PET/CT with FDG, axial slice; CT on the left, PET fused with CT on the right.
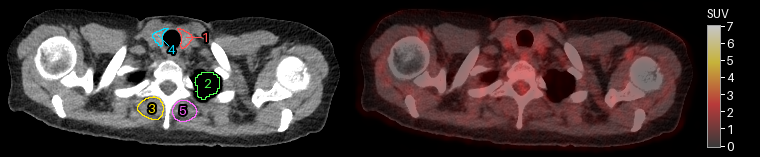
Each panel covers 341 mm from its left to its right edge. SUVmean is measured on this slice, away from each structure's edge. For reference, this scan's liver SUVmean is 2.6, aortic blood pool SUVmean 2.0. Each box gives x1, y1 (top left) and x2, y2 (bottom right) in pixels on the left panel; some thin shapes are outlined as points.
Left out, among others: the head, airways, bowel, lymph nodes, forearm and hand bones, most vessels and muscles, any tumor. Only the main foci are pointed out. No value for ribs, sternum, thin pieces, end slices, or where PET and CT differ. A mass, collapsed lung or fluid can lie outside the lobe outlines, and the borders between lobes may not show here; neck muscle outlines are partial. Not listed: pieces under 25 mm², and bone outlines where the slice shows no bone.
Level of the thoracic inlet.
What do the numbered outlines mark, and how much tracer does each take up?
1: left thyroid lobe
2: left upper lobe
3: right deep back muscles, SUVmean 1.0
4: right thyroid lobe
5: left deep back muscles, SUVmean 1.0
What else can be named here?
Left clavicle: x1=212 y1=44 x2=231 y2=77
Right clavicle: outline 122,49 124,50 122,60 110,82 105,87 95,90 110,63
Left humerus: x1=275 y1=56 x2=311 y2=93; SUVmean 0.2
Right humerus: x1=34 y1=36 x2=76 y2=80; SUVmean 0.2
Left scapula: x1=252 y1=82 x2=292 y2=106 and x1=279 y1=109 x2=292 y2=130; SUVmean 1.0
Right scapula: x1=59 y1=69 x2=93 y2=93 and x1=52 y1=95 x2=64 y2=116; SUVmean 0.9
Vertebrae (parts of two levels): x1=154 y1=60 x2=181 y2=79 and outline 177,79 193,97 180,96 170,104 166,127 166,105 162,97 157,93 141,97 138,94 153,82 157,82 160,91 170,96 177,89; SUVmean 1.8
Right ribs: x1=117 y1=65 x2=133 y2=74 and x1=115 y1=79 x2=150 y2=96
Left ribs: x1=214 y1=66 x2=227 y2=78 and x1=185 y1=77 x2=191 y2=86 and x1=214 y1=92 x2=232 y2=102